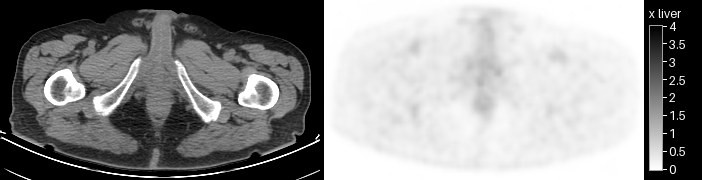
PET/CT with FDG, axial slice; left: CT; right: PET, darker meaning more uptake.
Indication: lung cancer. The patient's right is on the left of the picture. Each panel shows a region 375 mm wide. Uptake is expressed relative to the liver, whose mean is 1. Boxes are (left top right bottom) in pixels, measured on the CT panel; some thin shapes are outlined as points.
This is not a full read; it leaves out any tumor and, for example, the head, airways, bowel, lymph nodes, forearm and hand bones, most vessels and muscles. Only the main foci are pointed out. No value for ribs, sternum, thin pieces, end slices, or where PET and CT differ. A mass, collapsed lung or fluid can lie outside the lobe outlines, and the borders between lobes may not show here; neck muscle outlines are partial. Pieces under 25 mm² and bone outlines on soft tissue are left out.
Pelvis.
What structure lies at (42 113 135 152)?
Right gluteus maximus, about 0.3 x liver.
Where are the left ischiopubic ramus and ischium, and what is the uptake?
Outline 175,61 182,65 192,85 202,95 220,104 216,119 204,121 194,108 177,74; about 0.3 x liver.
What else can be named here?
Right ischiopubic ramus and ischium: outline 138,58 138,70 117,105 107,115 98,114 93,99 115,88; about 0.3 x liver
Left femur: (239 74 278 109); about 0.3 x liver
Left gluteus maximus: (180 117 269 156); about 0.3 x liver
Left iliopsoas muscle: (243 68 252 76)
Right femur: (44 69 84 105); about 0.3 x liver